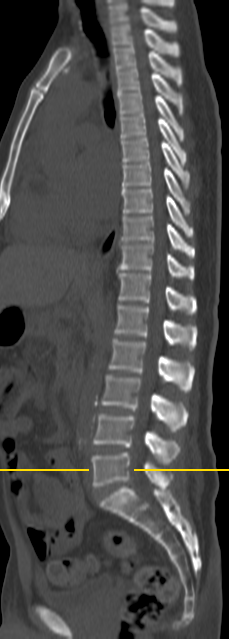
The yellow line on this side view shows where the following axial slice lies.
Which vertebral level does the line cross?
The line crosses the L5 vertebral body.
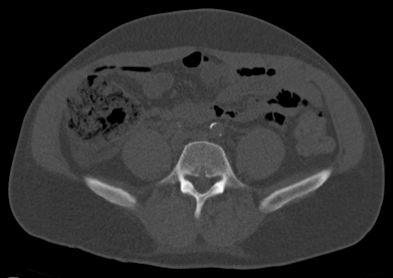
Transverse CT slice, bone window.
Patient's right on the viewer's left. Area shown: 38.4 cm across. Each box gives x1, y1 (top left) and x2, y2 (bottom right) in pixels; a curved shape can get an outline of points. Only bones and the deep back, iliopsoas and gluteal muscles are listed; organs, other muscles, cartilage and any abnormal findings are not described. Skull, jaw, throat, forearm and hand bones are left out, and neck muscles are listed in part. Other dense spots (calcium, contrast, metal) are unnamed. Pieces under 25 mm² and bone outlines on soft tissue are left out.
Labeled structures:
- L5: outline 199,141 221,147 233,175 244,186 225,184 223,192 208,197 201,205 198,217 194,217 196,198 182,192 178,180 173,183 160,181 176,167 185,145
- Left iliac bone: outline 330,167 329,177 315,189 270,212 259,209 260,201 274,190
- Right iliac bone: x1=83 y1=176 x2=136 y2=209
- Left paraspinal muscles: x1=207 y1=199 x2=256 y2=246
- Right paraspinal muscles: x1=140 y1=194 x2=193 y2=244
- Left psoas muscle: x1=234 y1=128 x2=281 y2=177
- Right psoas muscle: x1=122 y1=130 x2=172 y2=177